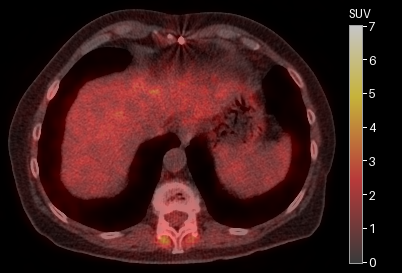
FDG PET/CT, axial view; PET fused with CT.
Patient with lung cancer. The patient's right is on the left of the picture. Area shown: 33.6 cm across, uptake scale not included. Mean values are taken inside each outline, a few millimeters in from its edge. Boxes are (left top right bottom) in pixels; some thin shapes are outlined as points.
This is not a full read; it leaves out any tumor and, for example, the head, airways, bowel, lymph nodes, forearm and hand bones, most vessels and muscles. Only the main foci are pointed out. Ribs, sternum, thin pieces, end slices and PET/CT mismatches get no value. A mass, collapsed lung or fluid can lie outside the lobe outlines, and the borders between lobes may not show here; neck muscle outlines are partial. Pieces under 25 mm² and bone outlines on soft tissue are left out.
Level of the lung bases and upper abdomen.
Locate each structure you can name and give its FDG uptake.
| Structure | Location | Uptake |
|---|---|---|
| liver | (59 71 239 198) | SUVmean 2.0 |
| left lower lobe | outline 287,74 299,90 308,122 309,161 302,186 288,206 260,223 251,226 221,223 207,209 187,160 187,147 193,142 197,144 209,164 212,183 230,201 254,201 279,187 292,170 297,139 283,117 270,109 272,96 266,81 269,76 | SUVmean 0.3, well below the liver |
| right lower lobe | outline 75,85 74,95 62,116 55,161 55,178 75,201 106,202 119,198 136,180 133,167 143,147 169,136 177,142 160,159 159,177 145,213 129,226 101,230 69,217 50,200 39,175 39,137 47,108 58,90 | SUVmean 0.4, well below the liver |
| right middle lobe | (59 48 128 89) | SUVmean 0.3, well below the liver |
| left upper lobe | (270 67 288 75) | - |
| spleen | (215 136 291 195) | SUVmean 1.6, below the liver |
| stomach | (218 84 263 150) | SUVmean 0.9, below the liver |
| aorta | (163 147 186 172) | SUVmean 0.9, below the liver |
| inferior vena cava | (138 114 166 138) | SUVmean 1.4, below the liver |
| left deep back muscles | (184 227 235 249) | SUVmean 1.4 |
| right deep back muscles | (120 227 171 250) | SUVmean 1.6 |
| vertebrae (parts of two levels) | (153 184 195 212) and (184 210 197 235) and (156 211 168 237) and (160 225 192 252) | - |
| right ribs | (47 81 58 98) and (33 124 40 138) and (30 157 37 175) and (49 202 66 221) and (100 231 117 237) | - |
| left ribs | (289 70 302 86) and (307 110 314 123) and (310 141 316 158) and (287 190 305 210) and (230 228 248 233) | - |